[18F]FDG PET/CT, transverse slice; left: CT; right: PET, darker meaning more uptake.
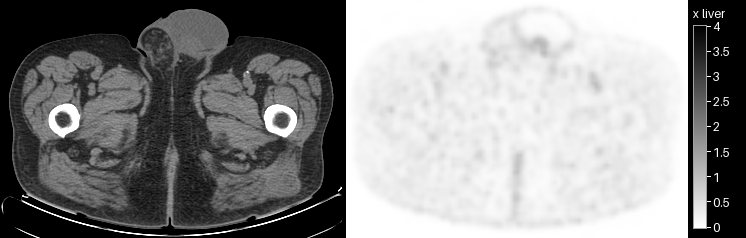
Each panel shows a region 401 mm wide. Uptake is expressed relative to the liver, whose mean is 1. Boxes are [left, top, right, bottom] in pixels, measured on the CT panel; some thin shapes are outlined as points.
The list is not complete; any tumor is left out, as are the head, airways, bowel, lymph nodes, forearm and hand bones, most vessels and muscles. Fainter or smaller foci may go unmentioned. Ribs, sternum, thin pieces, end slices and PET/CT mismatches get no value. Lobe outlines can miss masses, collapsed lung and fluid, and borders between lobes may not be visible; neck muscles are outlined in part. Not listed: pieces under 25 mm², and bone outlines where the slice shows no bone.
Upper thighs.
Outlined structures:
- Left gluteus maximus: [215, 151, 298, 208]; mean uptake 0.3 times the liver's
- Right gluteus maximus: [41, 152, 125, 206]; mean uptake 0.3 times the liver's
- Left femur: [264, 104, 296, 136]; mean uptake 0.3 times the liver's
- Right femur: [48, 104, 79, 137]; mean uptake 0.3 times the liver's